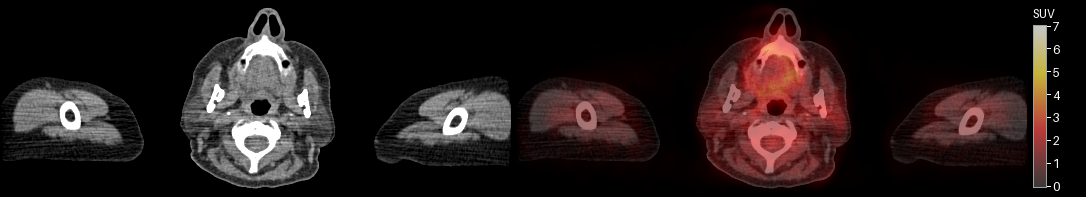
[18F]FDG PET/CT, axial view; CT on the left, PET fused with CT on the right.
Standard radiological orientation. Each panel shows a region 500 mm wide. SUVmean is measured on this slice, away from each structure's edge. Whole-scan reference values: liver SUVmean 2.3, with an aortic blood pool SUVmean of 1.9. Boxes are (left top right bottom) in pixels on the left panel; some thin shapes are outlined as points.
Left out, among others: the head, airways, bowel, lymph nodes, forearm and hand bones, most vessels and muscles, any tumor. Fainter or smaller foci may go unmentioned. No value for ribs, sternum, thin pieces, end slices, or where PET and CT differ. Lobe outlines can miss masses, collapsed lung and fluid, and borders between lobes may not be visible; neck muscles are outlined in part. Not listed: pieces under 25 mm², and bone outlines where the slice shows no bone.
Level of the upper cervical spine.
On this slice:
- Left humerus: (443 107 467 134); SUVmean 1.2
- Right humerus: (60 101 80 129); SUVmean 1.1
- Cervical vertebrae (parts of two levels): (271 121 279 137) and outline 255,121 270,127 276,132 277,139 257,160 256,171 251,172 251,158 238,148 232,130
Focal uptake at the level of the upper neck, over 4 cm in front of the spine, near the midline, at (248 45 264 55): peak SUV 3.6 in this picture. Focal uptake at the level of the upper neck, over 4 cm in front of the spine, near the midline, at (254 68 281 91): peak SUV 3.5 in this picture.